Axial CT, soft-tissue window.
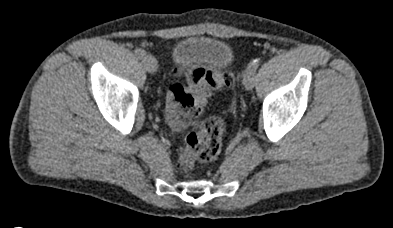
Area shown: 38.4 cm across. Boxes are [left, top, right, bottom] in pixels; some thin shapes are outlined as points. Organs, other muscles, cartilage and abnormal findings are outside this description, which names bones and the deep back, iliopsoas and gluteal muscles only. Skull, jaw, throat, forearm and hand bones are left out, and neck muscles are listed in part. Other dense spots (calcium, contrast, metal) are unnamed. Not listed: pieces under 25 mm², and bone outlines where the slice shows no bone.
The slice passes through the pelvis.
Left ilium at [263, 68, 310, 141]. The right ilium and acetabulum are at [91, 62, 137, 133]. Sacrum: [157, 179, 237, 204]. The left gluteus maximus is at [235, 148, 362, 204]. Right gluteus maximus: [32, 139, 156, 201]. Left gluteus medius: [280, 74, 362, 160]. Right gluteus medius at [32, 71, 86, 144]. Left gluteus minimus: outline 318,71 328,74 324,115 313,126 295,135 295,128 314,98. Right gluteus minimus: [66, 67, 106, 126]. Left iliopsoas at [255, 47, 320, 92]. Right iliopsoas: [83, 39, 142, 81].